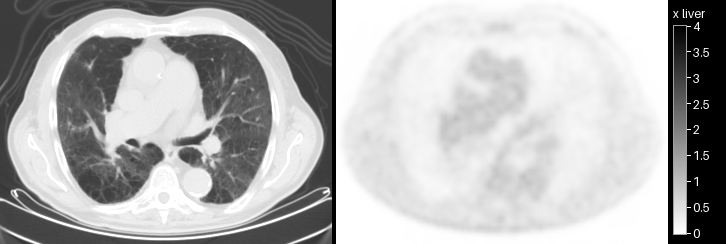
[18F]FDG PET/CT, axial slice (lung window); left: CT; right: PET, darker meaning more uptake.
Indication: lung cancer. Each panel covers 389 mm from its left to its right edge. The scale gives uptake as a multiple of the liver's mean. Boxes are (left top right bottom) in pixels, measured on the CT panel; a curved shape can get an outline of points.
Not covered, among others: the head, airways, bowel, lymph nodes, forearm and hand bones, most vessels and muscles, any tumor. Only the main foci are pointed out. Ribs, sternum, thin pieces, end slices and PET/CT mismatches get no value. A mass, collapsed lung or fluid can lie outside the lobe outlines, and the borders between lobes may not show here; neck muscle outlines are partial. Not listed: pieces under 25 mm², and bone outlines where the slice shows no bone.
Chest.
| Structure | Location | Uptake |
|---|---|---|
| left lower lobe | (178 134 268 204) | mean uptake 0.3 times the liver's |
| right lower lobe | (63 142 163 204) | mean uptake 0.3 times the liver's |
| right middle lobe | (56 74 113 147) | mean uptake 0.2 times the liver's |
| left upper lobe | (161 34 272 140) | mean uptake 0.2 times the liver's |
| right upper lobe | (61 36 142 100) | mean uptake 0.1 times the liver's |
| aorta | (133 51 163 85) and (183 168 210 195) | mean uptake 0.8 times the liver's |
| pulmonary artery | (113 60 193 139) and (208 139 219 152) | mean uptake 0.8 times the liver's |
| left deep back muscles | (169 211 205 223) | mean uptake 0.5 times the liver's |
| right deep back muscles | (130 209 158 222) | - |
| left scapula | outline 298,134 300,134 302,138 298,143 291,147 288,163 282,173 272,183 264,186 265,183 275,178 282,170 287,161 288,149 | - |
| right scapula | outline 29,136 31,136 45,156 52,177 60,182 65,188 56,183 48,175 47,163 44,157 38,150 28,144 | - |
| sternum | (144 24 178 35) | - |
| vertebrae (parts of two levels) | (132 166 189 212) and (159 210 167 221) | mean uptake 0.8 times the liver's |
| right ribs | (52 54 66 85) and (50 104 55 128) and (55 144 69 181) and outline 147,190 147,196 128,210 114,213 96,210 101,206 117,206 131,202 | - |
| left ribs | (224 29 253 49) and (271 94 278 123) and (262 142 274 175) and (178 190 203 210) and (224 194 250 212) | - |